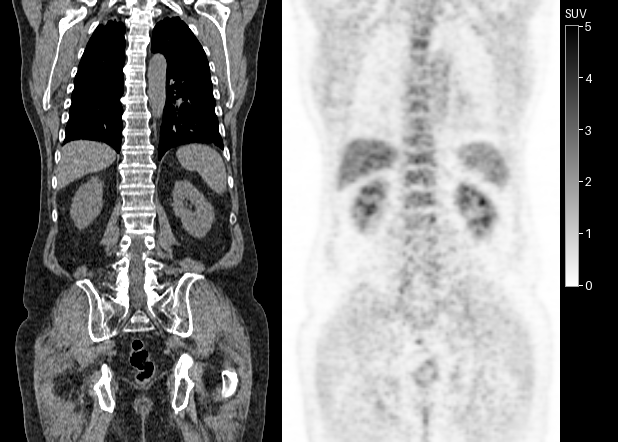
[18F]FDG PET/CT, coronal view; CT on the left, PET in inverted gray scale on the right.
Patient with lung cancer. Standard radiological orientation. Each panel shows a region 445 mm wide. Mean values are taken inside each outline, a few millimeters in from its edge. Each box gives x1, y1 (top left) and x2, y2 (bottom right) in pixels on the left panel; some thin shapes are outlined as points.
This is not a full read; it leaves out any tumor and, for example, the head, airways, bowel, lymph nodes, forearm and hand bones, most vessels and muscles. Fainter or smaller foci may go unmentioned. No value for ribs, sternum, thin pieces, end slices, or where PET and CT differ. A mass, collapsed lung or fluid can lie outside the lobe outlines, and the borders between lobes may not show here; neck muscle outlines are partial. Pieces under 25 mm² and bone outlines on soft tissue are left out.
The plane lies in the back part of the trunk.
Left kidney x1=172 y1=180 x2=213 y2=237: SUVmean 2.3. Right kidney, x1=70 y1=178 x2=102 y2=227, SUVmean 2.4. Liver x1=56 y1=140 x2=114 y2=188: SUVmean 2.4. Left lower lobe x1=158 y1=67 x2=222 y2=158: SUVmean 0.5. The right lower lobe is at x1=63 y1=66 x2=122 y2=153, SUVmean 0.5. Left upper lobe x1=150 y1=17 x2=210 y2=87: SUVmean 0.4. The right upper lobe is at x1=78 y1=19 x2=124 y2=68, SUVmean 0.4. Spleen, x1=176 y1=144 x2=226 y2=192, SUVmean 1.8. The aorta is at x1=148 y1=54 x2=166 y2=119, SUVmean 1.4. Left gluteus maximus, x1=210 y1=395 x2=245 y2=441 and x1=229 y1=348 x2=247 y2=381, SUVmean 0.7. Right gluteus maximus x1=36 y1=331 x2=79 y2=441: SUVmean 0.7. Left gluteus medius, x1=192 y1=281 x2=245 y2=364, SUVmean 0.8. Right gluteus medius x1=49 y1=285 x2=86 y2=353: SUVmean 0.8. The left psoas is at x1=157 y1=206 x2=174 y2=254, SUVmean 0.8. Right psoas x1=103 y1=202 x2=118 y2=248: SUVmean 0.9. Left ilium, x1=172 y1=272 x2=203 y2=336, SUVmean 1.1. The left hip bone is at x1=171 y1=352 x2=193 y2=413, SUVmean 0.6. Right ilium, x1=75 y1=279 x2=105 y2=342, SUVmean 0.9. Right hip bone x1=93 y1=363 x2=114 y2=411: SUVmean 0.7. Sacrum x1=100 y1=294 x2=128 y2=336 and x1=147 y1=288 x2=174 y2=332 and x1=124 y1=313 x2=152 y2=330: SUVmean 1.1. Left clavicle: x1=184 y1=0 x2=193 y2=3. Right clavicle at x1=79 y1=0 x2=95 y2=5. The left femur is at x1=222 y1=369 x2=236 y2=396, SUVmean 0.5. Left humerus: x1=219 y1=0 x2=232 y2=6. Left scapula outline 196,0 218,0 222,6 228,7 229,12 224,24 224,38 226,53 228,56 229,83 233,94 231,106 227,106 230,98 230,88 227,78 227,67 222,37 217,26 206,16 204,16 200,12 197,12 194,6: SUVmean 0.9. Right scapula outline 82,4 85,6 85,14 83,18 76,21 73,25 70,25 61,36 59,41 56,59 49,82 48,108 44,108 43,96 48,85 51,67 53,66 54,58 56,55 57,43 59,40 60,17 64,9 78,9: SUVmean 1.2. Vertebrae (parts of 17 levels), x1=126 y1=0 x2=136 y2=5 and x1=142 y1=0 x2=154 y2=8 and x1=129 y1=9 x2=151 y2=25 and x1=129 y1=24 x2=147 y2=40 and x1=127 y1=39 x2=147 y2=53 and x1=124 y1=52 x2=145 y2=68 and x1=125 y1=69 x2=144 y2=83 and x1=124 y1=84 x2=146 y2=98 and x1=124 y1=99 x2=147 y2=113 and x1=123 y1=116 x2=149 y2=132 and x1=122 y1=133 x2=151 y2=149 and x1=122 y1=152 x2=151 y2=166 and x1=120 y1=170 x2=152 y2=186 and x1=122 y1=191 x2=152 y2=209 and x1=122 y1=214 x2=154 y2=233 and x1=120 y1=236 x2=130 y2=248 and x1=144 y1=236 x2=154 y2=248 and x1=113 y1=257 x2=128 y2=272 and x1=145 y1=258 x2=162 y2=272 and x1=103 y1=272 x2=127 y2=293 and x1=144 y1=273 x2=168 y2=291, SUVmean 2.0. Right ribs at x1=108 y1=0 x2=116 y2=6 and x1=119 y1=6 x2=127 y2=12 and x1=125 y1=19 x2=128 y2=25 and x1=89 y1=22 x2=97 y2=33 and x1=77 y1=49 x2=83 y2=59 and x1=71 y1=67 x2=75 y2=76 and x1=67 y1=84 x2=72 y2=93 and x1=64 y1=99 x2=70 y2=108 and x1=61 y1=112 x2=67 y2=123 and x1=59 y1=129 x2=64 y2=141 and x1=54 y1=152 x2=58 y2=162 and x1=52 y1=176 x2=55 y2=186 and x1=52 y1=210 x2=55 y2=220. Left ribs at x1=161 y1=0 x2=182 y2=14 and x1=153 y1=9 x2=159 y2=16 and x1=189 y1=26 x2=196 y2=35 and x1=203 y1=47 x2=209 y2=55 and x1=209 y1=62 x2=213 y2=70 and x1=211 y1=77 x2=217 y2=85 and x1=214 y1=90 x2=218 y2=98 and x1=216 y1=107 x2=221 y2=115 and x1=219 y1=124 x2=224 y2=136 and x1=224 y1=148 x2=229 y2=160 and x1=229 y1=176 x2=232 y2=186 and x1=230 y1=214 x2=235 y2=222.
Increased uptake in or close to the left kidney lies at x1=198 y1=200 x2=201 y2=203; peak SUV 4.4 in this picture.